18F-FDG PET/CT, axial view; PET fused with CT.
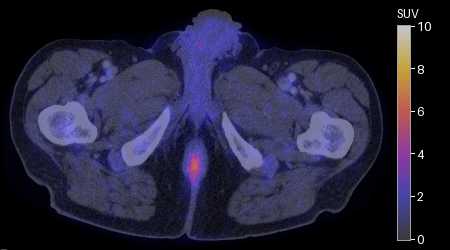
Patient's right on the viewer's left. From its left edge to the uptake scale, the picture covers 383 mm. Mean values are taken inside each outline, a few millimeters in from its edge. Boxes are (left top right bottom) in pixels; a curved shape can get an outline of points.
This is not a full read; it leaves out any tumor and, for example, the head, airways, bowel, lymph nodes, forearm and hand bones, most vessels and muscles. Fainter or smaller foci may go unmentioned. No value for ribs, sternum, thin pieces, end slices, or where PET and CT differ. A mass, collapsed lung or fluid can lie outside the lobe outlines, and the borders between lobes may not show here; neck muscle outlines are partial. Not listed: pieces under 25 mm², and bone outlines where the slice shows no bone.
The slice passes through the pelvis.
Structures:
- Left gluteus maximus: (232 167 330 222); SUVmean about 0.6
- Right gluteus maximus: (58 155 154 216); SUVmean about 0.6
- Left iliopsoas: (304 106 313 112)
- Right iliopsoas: (83 96 91 106)
- Left inferior pubic (ischiopubic) ramus and ischium: outline 223,112 237,134 259,152 259,166 247,169 241,165 224,132; SUVmean about 1.1
- Right inferior pubic (ischiopubic) ramus and ischium: (123 107 169 165); SUVmean about 1.4
- Left femur: (297 112 353 158); SUVmean about 1.1
- Right femur: (38 102 96 144); SUVmean about 1.2
There is also increased uptake at (189 156 199 178) (peak SUV 6.1 in this picture), outside the named organs.